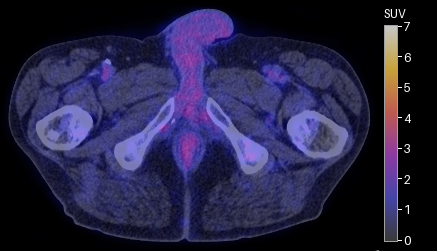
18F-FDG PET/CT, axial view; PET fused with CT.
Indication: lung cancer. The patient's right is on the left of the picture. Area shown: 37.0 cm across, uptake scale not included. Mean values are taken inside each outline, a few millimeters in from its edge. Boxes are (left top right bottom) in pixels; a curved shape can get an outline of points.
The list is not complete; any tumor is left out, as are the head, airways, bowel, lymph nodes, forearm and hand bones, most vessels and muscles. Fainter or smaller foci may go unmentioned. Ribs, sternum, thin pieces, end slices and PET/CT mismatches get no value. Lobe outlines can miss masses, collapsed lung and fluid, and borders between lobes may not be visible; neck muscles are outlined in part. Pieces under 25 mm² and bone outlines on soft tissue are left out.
The slice passes through the pelvis.
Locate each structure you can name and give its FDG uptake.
| Structure | Location | Uptake |
|---|---|---|
| left gluteus maximus | (206 169 316 228) | SUVmean 0.6 |
| right gluteus maximus | (69 165 167 224) | SUVmean 0.7 |
| left iliopsoas | (288 91 311 111) | SUVmean 1.0 |
| right iliopsoas | (68 83 93 105) | SUVmean 0.9 |
| left inferior pubic (ischiopubic) ramus and ischium | outline 208,97 221,108 240,134 267,151 267,159 258,171 245,173 234,146 206,111 | SUVmean 1.4 |
| right inferior pubic (ischiopubic) ramus and ischium | outline 172,97 173,113 145,146 138,167 133,170 122,167 115,158 115,145 139,134 | SUVmean 1.2 |
| left femur | (286 110 347 158) | SUVmean 0.9 |
| right femur | (36 105 92 150) | SUVmean 1.0 |